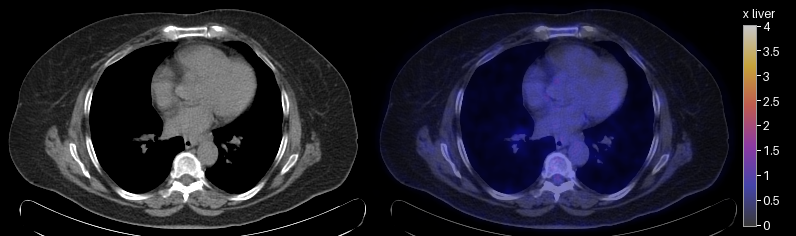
PET/CT with FDG, axial slice; CT on the left, PET fused with CT on the right.
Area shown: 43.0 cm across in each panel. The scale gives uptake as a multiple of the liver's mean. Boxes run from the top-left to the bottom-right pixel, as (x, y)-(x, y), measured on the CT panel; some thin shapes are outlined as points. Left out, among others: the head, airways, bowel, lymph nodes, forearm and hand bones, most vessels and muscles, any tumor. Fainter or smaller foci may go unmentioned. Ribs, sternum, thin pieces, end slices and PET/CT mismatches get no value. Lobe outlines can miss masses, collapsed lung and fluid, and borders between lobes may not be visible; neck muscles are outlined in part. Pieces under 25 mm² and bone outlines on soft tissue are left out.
Thoracic level.
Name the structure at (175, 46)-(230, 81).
Right ventricle, mean uptake 0.5 times the liver's.
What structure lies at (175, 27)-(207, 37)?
Sternum.
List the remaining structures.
Myocardium: outline (233, 61) (244, 63) (251, 69) (255, 79) (255, 91) (249, 105) (240, 115) (225, 119) (220, 113) (235, 109) (246, 94) (248, 84) (244, 73) (238, 68) (231, 69) (213, 88) (202, 85) (202, 81); mean uptake 0.6 times the liver's
Right atrium: (149, 67)-(175, 109); mean uptake 0.7 times the liver's
Right lower lobe: (90, 115)-(183, 191) and (147, 140)-(151, 146); mean uptake 0.3 times the liver's
Vertebrae (parts of two levels): (174, 154)-(199, 177) and (162, 183)-(202, 196) and (183, 193)-(188, 199)
Left ribs: (258, 53)-(274, 70) and (282, 93)-(288, 115) and (276, 136)-(286, 163) and (200, 174)-(208, 186) and (230, 184)-(262, 200)
Right deep back muscles: (151, 193)-(181, 207); mean uptake 0.4 times the liver's
Right ribs: (105, 54)-(121, 65) and (85, 90)-(91, 114) and (87, 139)-(99, 172) and (118, 190)-(148, 199)
Right middle lobe: (90, 43)-(175, 127); mean uptake 0.2 times the liver's
Left ventricle: (198, 69)-(247, 112); mean uptake 0.7 times the liver's
Left scapula: (282, 155)-(297, 172)
Right scapula: (70, 144)-(88, 176)
Left upper lobe: outline (238, 42) (246, 44) (272, 71) (280, 93) (281, 109) (274, 109) (262, 118) (243, 118) (254, 105) (259, 78) (256, 67) (238, 47); mean uptake 0.2 times the liver's
Aorta: (197, 140)-(218, 165) and (177, 84)-(194, 98); mean uptake 0.8 times the liver's
Left atrium: (167, 102)-(216, 138); mean uptake 0.7 times the liver's
Left deep back muscles: (190, 193)-(220, 207); mean uptake 0.3 times the liver's
Left lower lobe: (206, 110)-(282, 191) and (227, 144)-(234, 147); mean uptake 0.3 times the liver's